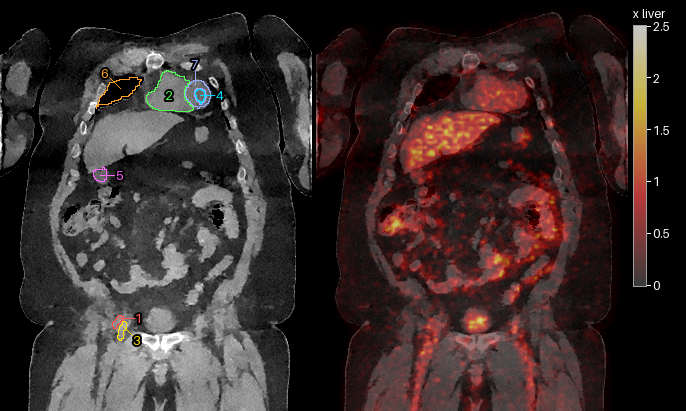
18F-FDG PET/CT, coronal slice; CT on the left, PET fused with CT on the right.
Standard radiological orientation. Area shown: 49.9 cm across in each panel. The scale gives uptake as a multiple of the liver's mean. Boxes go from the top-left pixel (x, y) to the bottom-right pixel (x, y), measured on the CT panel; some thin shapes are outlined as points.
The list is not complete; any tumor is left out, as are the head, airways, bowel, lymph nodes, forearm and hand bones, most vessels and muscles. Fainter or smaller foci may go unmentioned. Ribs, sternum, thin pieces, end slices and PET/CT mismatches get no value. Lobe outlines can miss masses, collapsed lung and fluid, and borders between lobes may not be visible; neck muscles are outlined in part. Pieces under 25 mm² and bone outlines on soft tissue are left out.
The plane lies in the front part of the trunk.
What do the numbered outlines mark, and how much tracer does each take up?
1: right external iliac or femoral artery
2: right ventricle, mean uptake 0.6 times the liver's
3: right femoral vein
4: left ventricle
5: gallbladder, mean uptake 0.6 times the liver's
6: right middle lobe, mean uptake 0.1 times the liver's
7: myocardium, mean uptake 0.8 times the liver's
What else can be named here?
Urinary bladder: (147, 307) to (174, 331); peak uptake 2.2 times the liver's mean
Liver: (83, 111) to (182, 171); here 0.9 times the whole liver's mean
Right upper lobe: (121, 75) to (132, 78)
Left external iliac or femoral artery: (197, 315) to (206, 328)
Left femoral vein: (195, 324) to (201, 338)
Left iliopsoas: (214, 305) to (229, 339); mean uptake 0.1 times the liver's
Left pubic bone: (161, 332) to (182, 351); mean uptake 0.3 times the liver's
Right pubic bone: (140, 334) to (159, 350); mean uptake 0.4 times the liver's
Sternum: (146, 51) to (162, 68)
Right rib: (80, 122) to (85, 134)
Left ribs: (210, 76) to (217, 86) and (221, 97) to (227, 108) and (236, 140) to (242, 145) and (239, 167) to (245, 178)
On PET there is increased uptake at (162, 319) to (165, 321), in or next to the urinary bladder (peak uptake 2.2 times the liver's mean).